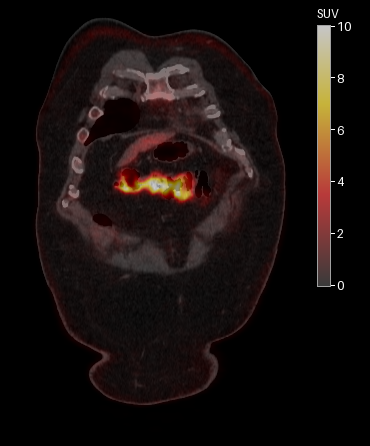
PET/CT with FDG, coronal slice; fused image.
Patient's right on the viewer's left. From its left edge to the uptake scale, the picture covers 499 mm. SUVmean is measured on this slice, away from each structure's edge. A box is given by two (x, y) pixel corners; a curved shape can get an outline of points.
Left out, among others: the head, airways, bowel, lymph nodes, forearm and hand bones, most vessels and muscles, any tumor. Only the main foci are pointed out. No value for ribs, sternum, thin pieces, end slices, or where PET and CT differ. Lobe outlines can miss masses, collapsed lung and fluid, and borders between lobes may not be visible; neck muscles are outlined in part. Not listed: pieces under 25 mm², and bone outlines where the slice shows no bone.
The plane lies in the front part of the trunk.
The liver is at outline (153, 133) (173, 134) (166, 141) (159, 142) (143, 151) (138, 151) (137, 155) (121, 167) (115, 167) (122, 152) (136, 138) (143, 135) (152, 135), mean SUV 1.8. Middle lobe of the right lung, (85, 98)-(139, 142), mean SUV 0.3. The stomach with its contents is at (153, 140)-(193, 162), mean SUV 0.6. The sternum is at (144, 68)-(174, 100). Right ribs: (99, 87)-(106, 97) and (88, 107)-(101, 118) and (77, 129)-(87, 141) and (72, 157)-(79, 169).
There is increased uptake outside the named organs at (117, 175)-(191, 200) (peak above the display maximum of SUV 10).